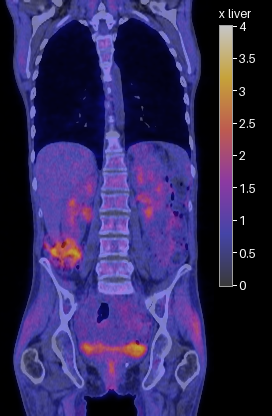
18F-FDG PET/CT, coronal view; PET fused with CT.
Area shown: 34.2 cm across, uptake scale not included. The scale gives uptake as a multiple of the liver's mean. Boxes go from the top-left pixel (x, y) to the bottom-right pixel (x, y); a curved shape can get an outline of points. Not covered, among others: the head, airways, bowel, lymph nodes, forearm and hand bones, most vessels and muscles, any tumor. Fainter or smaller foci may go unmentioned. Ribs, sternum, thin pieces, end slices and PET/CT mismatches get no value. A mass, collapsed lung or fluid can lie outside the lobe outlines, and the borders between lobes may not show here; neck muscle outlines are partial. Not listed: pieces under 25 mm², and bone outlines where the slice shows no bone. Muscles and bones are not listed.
The plane lies in the back part of the trunk.
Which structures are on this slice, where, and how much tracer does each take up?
Anatomy and uptake:
- Right adrenal: (93, 171) to (97, 177)
- Bladder: (123, 347) to (144, 359) and (82, 347) to (99, 359); up to 3.2 x liver
- Left kidney: (133, 174) to (169, 226); about 1.4 x liver
- Right kidney: (62, 176) to (95, 241); about 1.4 x liver
- Liver: (35, 142) to (94, 239); mean uptake on this slice 1.0 times the whole liver's mean
- Lower lobe of the left lung: (115, 60) to (189, 153); about 0.3 x liver
- Lower lobe of the right lung: (34, 67) to (103, 168); about 0.3 x liver
- Upper lobe of the left lung: (114, 21) to (179, 80); about 0.2 x liver
- Upper lobe of the right lung: (34, 22) to (97, 104); about 0.3 x liver
- Spleen: (156, 142) to (189, 181) and (135, 150) to (167, 175); about 0.9 x liver
- Stomach with its contents: (130, 142) to (148, 156)
- Aorta: (111, 66) to (123, 126); about 0.7 x liver
Increased uptake in or close to the bladder lies at (82, 341) to (145, 357); up to 3.3 x liver. Increased uptake in or close to the left kidney lies at (146, 208) to (150, 216); up to 2.5 x liver. On PET there is increased uptake at (69, 201) to (73, 205) and (82, 208) to (89, 218), in or next to the right kidney (brightest of these: up to 2.4 x liver).
There is also increased uptake at (109, 362) to (112, 372) (up to 2.3 x liver), outside the named organs. Uptake is also increased at (49, 238) to (80, 265) (up to 3.2 x liver).